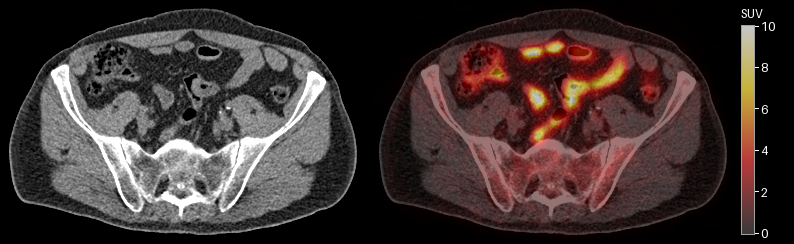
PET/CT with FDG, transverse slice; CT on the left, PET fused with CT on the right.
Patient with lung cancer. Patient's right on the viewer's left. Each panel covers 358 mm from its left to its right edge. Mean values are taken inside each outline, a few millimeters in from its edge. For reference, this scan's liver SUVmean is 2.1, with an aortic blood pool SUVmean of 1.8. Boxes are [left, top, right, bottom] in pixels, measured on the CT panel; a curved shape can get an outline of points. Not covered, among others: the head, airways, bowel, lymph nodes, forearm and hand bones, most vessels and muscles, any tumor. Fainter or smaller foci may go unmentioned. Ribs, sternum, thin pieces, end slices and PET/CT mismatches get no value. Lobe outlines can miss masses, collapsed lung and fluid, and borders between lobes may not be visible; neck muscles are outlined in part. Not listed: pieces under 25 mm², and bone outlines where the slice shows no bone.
Pelvis.
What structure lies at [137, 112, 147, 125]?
Right iliac vein.
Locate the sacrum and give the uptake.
At [121, 139, 238, 215]; SUVmean about 1.7.
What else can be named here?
Right gluteus medius: [40, 94, 108, 178]; SUVmean about 0.5
Right deep back muscles: [146, 202, 176, 221]; SUVmean about 0.8
Right gluteus minimus: [54, 89, 82, 133]
Left iliac artery: [226, 102, 230, 108]
Right iliopsoas: [74, 88, 139, 135]; SUVmean about 0.8
Left iliopsoas: [231, 83, 304, 135]; SUVmean about 0.7
Left deep back muscles: [188, 206, 213, 221]; SUVmean about 0.7
Right gluteus maximus: [51, 165, 123, 216]; SUVmean about 0.5
Left iliac vein: [218, 117, 233, 130]
Left gluteus maximus: [231, 171, 311, 218]; SUVmean about 0.5
Right iliac artery: [138, 105, 148, 113]
Right ilium: outline 64,64 68,65 69,89 82,117 98,133 117,137 120,141 123,158 138,188 140,209 135,212 119,195 112,171 96,142 73,120 64,106 50,75; SUVmean about 1.4
Left ilium: outline 310,71 324,79 323,89 303,117 261,154 235,203 221,210 219,205 225,184 238,160 242,139 261,139 283,127 304,95; SUVmean about 1.7
Left gluteus medius: outline 321,97 328,102 324,150 316,158 288,165 262,181 251,182 261,160 306,121; SUVmean about 0.6
There is also increased uptake at [193, 59, 254, 110], [107, 58, 135, 83] and [204, 48, 222, 59] (brightest of these: peak over SUV 10, where the scale ends), outside the named organs. Uptake is also increased at [151, 41, 194, 60], [158, 86, 177, 110] and [163, 116, 192, 142] (brightest of these: peak over SUV 10, where the scale ends).